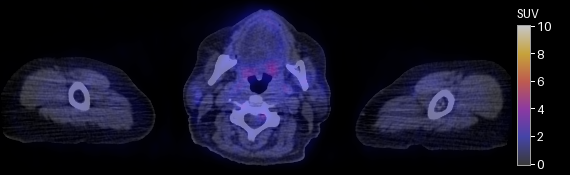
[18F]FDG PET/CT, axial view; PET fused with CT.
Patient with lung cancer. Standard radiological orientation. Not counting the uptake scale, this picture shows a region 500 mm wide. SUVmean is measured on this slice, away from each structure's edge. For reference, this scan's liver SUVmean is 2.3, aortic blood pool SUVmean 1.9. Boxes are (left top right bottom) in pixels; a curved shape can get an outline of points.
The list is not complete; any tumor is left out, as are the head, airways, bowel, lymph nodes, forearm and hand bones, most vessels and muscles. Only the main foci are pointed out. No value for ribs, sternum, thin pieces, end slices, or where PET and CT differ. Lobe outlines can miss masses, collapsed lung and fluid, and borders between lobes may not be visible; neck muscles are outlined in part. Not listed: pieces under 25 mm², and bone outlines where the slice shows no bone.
Level of the upper cervical spine.
On this slice:
Left humerus: (427 90 454 119); SUVmean about 1.0
Right humerus: (68 82 89 110); SUVmean about 1.0
Cervical vertebrae (parts of two levels): (251 95 262 102) and outline 234,101 248,103 251,108 260,108 263,103 274,104 267,110 276,112 279,120 276,125 258,131 253,140 249,139 248,131 231,120 232,112 241,110
There is a focus of increased uptake at the level of the upper neck, left of the midline, in front of the spine (peak SUV 3.9 in this picture), at (268 64 275 73).